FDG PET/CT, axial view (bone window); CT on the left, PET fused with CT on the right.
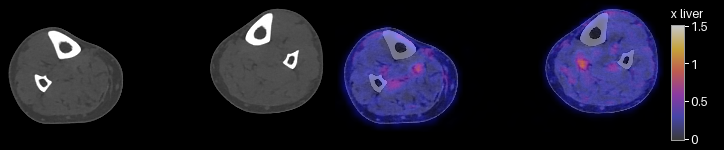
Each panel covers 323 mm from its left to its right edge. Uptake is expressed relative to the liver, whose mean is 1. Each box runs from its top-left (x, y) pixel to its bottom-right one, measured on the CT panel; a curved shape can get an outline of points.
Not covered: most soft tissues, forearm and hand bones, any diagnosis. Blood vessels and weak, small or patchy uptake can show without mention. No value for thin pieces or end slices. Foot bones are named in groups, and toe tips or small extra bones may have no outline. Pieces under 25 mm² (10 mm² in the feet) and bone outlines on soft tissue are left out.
The slice passes through the lower legs.
| Structure | Location | Uptake |
|---|---|---|
| left fibula | (283, 49) to (299, 68) | - |
| right fibula | (34, 73) to (52, 91) | - |
| left tibia | (246, 12) to (273, 45) | mean uptake 0.1 times the liver's |
| right tibia | (48, 29) to (79, 59) | mean uptake 0.1 times the liver's |